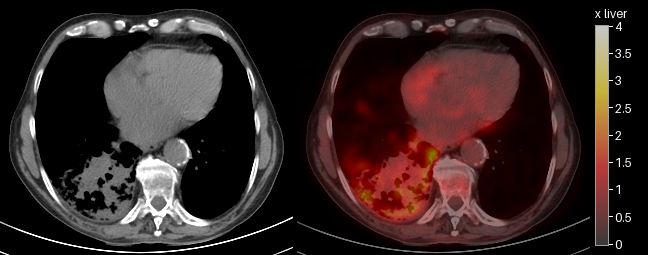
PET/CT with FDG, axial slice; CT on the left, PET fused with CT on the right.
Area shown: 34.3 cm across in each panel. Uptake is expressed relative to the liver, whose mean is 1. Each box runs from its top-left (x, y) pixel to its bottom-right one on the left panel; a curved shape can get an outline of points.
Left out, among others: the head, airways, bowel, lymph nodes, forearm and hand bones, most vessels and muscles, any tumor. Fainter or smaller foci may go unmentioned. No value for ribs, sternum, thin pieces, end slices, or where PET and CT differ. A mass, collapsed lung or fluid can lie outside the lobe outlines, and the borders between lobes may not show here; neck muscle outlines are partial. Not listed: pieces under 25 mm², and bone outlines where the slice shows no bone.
Chest.
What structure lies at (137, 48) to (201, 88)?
Right ventricle, mean uptake 0.6 times the liver's.
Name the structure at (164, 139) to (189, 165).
Aorta, mean uptake 0.7 times the liver's.
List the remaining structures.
Right lower lobe: (36, 92) to (108, 154); mean uptake 0.4 times the liver's
Left ventricle: (161, 60) to (219, 118); mean uptake 0.6 times the liver's
Right ribs: (35, 71) to (41, 91) and (30, 119) to (35, 138) and (41, 170) to (59, 204) and (122, 199) to (142, 222)
Myocardium: outline (206, 54) (215, 55) (221, 60) (225, 83) (213, 111) (205, 119) (189, 124) (184, 119) (201, 113) (214, 98) (220, 78) (218, 64) (212, 59) (202, 60) (181, 85) (173, 89) (163, 88) (190, 62)
Left deep back muscles: (162, 219) to (198, 235); mean uptake 0.4 times the liver's
Right middle lobe: (38, 33) to (148, 110); mean uptake 0.2 times the liver's
Sternum: (130, 24) to (147, 31)
Vertebrae (parts of three levels): (146, 160) to (168, 166) and (139, 170) to (175, 216) and (153, 208) to (180, 222) and (154, 218) to (160, 227); mean uptake 1.1 times the liver's
Left upper lobe: (202, 34) to (254, 140); mean uptake 0.2 times the liver's
Right atrium: (105, 64) to (149, 119); mean uptake 1.0 times the liver's
Left atrium: (123, 105) to (181, 143); mean uptake 0.8 times the liver's
Right deep back muscles: (116, 219) to (153, 234); mean uptake 0.5 times the liver's
Left ribs: (246, 69) to (254, 90) and (255, 113) to (259, 132) and (247, 157) to (257, 191) and outline (175, 200) (189, 215) (203, 220) (206, 224) (191, 224) (183, 220) (174, 207)
Left lower lobe: (182, 131) to (254, 218); mean uptake 0.2 times the liver's
Increased uptake in the chest, right of the midline covers (81, 135) to (142, 219) (peak uptake 2.8 times the liver's mean). There is a focus of increased uptake in the chest, right of the midline (peak uptake 2.3 times the liver's mean), at (56, 169) to (87, 206). A focus of increased uptake lies in the right lung field, at (55, 162) to (71, 171); peak uptake 1.7 times the liver's mean.